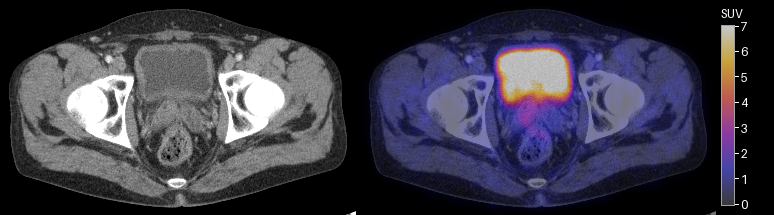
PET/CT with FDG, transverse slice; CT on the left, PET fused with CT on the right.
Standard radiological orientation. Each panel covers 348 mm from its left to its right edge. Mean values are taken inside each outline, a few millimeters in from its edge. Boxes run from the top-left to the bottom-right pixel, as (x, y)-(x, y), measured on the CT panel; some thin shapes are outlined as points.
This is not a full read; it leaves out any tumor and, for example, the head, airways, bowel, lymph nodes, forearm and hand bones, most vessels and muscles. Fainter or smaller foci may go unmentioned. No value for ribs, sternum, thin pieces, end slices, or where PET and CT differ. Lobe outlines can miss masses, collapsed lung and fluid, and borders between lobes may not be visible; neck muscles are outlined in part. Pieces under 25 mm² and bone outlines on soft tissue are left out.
Pelvis.
Structures:
- Urinary bladder: (135, 43)-(212, 104); peak above SUV 7, the top of the scale
- Left external iliac or femoral artery: (236, 53)-(243, 59)
- Right external iliac or femoral artery: (105, 56)-(112, 62)
- Left external iliac or femoral vein: (224, 56)-(235, 70)
- Right external iliac or femoral vein: (113, 57)-(126, 70)
- Left gluteus maximus: outline (322, 133) (329, 136) (329, 145) (317, 158) (268, 165) (220, 189) (199, 187) (199, 182) (214, 166) (237, 154) (264, 146) (298, 142); SUVmean 0.6
- Right gluteus maximus: (31, 142)-(156, 195); SUVmean 0.7
- Left gluteus medius: (293, 77)-(324, 138); SUVmean 0.8
- Right gluteus medius: (19, 71)-(52, 141); SUVmean 0.8
- Left gluteus minimus: (278, 66)-(304, 127); SUVmean 0.8
- Right gluteus minimus: (45, 97)-(79, 135); SUVmean 0.9
- Left iliopsoas: (241, 43)-(280, 72); SUVmean 0.8
- Right iliopsoas: (68, 48)-(106, 76); SUVmean 0.8
- Left hip bone around the acetabulum: (217, 70)-(269, 142); SUVmean 0.5
- Right hip bone around the acetabulum: (87, 76)-(133, 147); SUVmean 0.7
- Coccyx or lowest sacrum: (168, 177)-(186, 187)
- Left femur: (244, 77)-(285, 117); SUVmean 0.4
- Right femur: (66, 83)-(107, 125); SUVmean 0.4